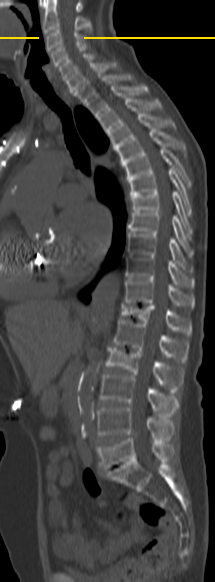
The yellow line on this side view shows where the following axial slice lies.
The slice is at C3.
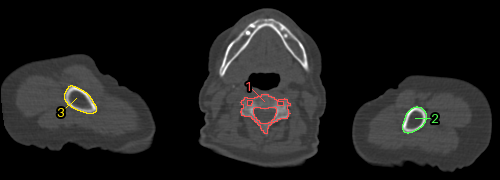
Axial CT, bone window.
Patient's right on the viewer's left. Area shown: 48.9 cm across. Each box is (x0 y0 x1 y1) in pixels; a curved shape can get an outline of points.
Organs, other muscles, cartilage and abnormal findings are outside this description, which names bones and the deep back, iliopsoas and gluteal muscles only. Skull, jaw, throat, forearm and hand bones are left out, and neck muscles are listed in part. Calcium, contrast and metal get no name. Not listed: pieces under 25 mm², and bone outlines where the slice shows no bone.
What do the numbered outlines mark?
1: C3
2: left humerus
3: right humerus